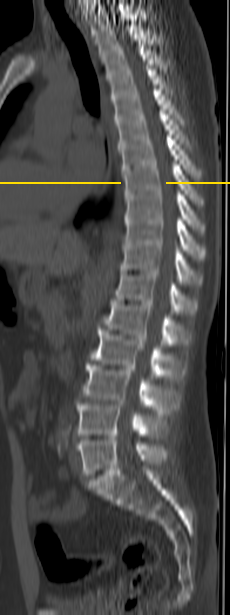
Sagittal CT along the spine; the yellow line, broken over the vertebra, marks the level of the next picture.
The line runs through the body of T8.
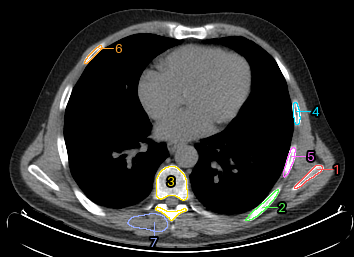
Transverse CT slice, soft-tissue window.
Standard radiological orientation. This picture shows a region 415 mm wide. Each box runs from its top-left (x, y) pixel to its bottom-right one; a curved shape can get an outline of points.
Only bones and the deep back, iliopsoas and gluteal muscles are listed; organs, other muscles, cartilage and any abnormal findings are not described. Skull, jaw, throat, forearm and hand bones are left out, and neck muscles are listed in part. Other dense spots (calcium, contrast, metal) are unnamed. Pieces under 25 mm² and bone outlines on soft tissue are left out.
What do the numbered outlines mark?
1: left scapula
2: left 8th rib
3: T8 vertebra
4: left 6th rib
5: left 7th rib
6: right 5th rib
7: right deep back muscles
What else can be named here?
Part of T9: (178, 205) to (185, 208)
Left 5th rib: (276, 59) to (288, 80)
Right 6th rib: (60, 86) to (71, 109)
Right 7th rib: (58, 138) to (67, 167)
Right 8th rib: outline (75, 192) (79, 192) (92, 204) (102, 209) (105, 214) (96, 214) (88, 210)
Sternum: (175, 26) to (205, 38)
Right scapula: outline (31, 165) (36, 166) (44, 173) (57, 188) (50, 186) (34, 175) (29, 170)
Left deep back muscles: (176, 214) to (216, 233)